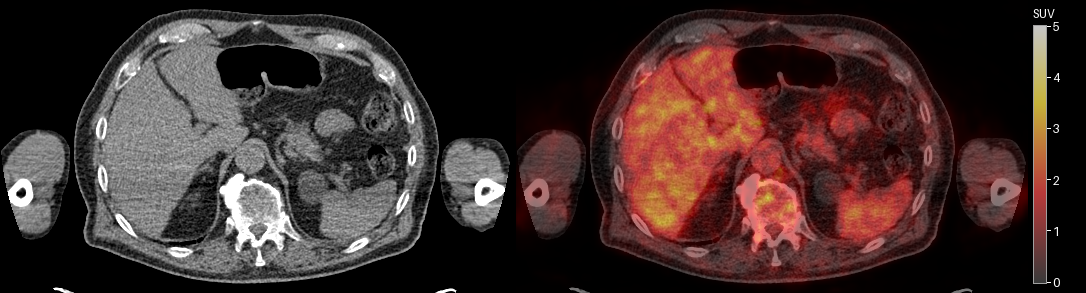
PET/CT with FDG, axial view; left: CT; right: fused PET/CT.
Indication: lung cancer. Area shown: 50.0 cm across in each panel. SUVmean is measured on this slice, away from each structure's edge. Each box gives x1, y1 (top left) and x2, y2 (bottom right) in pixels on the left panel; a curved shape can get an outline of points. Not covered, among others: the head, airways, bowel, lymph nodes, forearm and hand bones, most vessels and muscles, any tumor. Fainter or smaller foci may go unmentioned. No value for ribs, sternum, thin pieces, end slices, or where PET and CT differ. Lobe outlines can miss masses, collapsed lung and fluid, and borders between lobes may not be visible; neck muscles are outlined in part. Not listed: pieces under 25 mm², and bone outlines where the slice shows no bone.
Abdominal level.
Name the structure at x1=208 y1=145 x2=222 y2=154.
IVC.
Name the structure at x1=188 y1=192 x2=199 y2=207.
Right kidney.
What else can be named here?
Pancreas: x1=286 y1=121 x2=322 y2=162; mean SUV 1.5
Right humerus: x1=8 y1=178 x2=32 y2=207; mean SUV 0.8
Left kidney: x1=300 y1=175 x2=320 y2=202
Left ribs: x1=386 y1=74 x2=394 y2=80 and x1=405 y1=101 x2=413 y2=122 and x1=409 y1=146 x2=414 y2=164 and x1=397 y1=191 x2=408 y2=213 and x1=282 y1=217 x2=299 y2=239 and x1=346 y1=238 x2=368 y2=251
Stomach with its contents: x1=215 y1=43 x2=325 y2=105; mean SUV 0.3
Right ribs: x1=117 y1=74 x2=133 y2=87 and x1=97 y1=117 x2=106 y2=137 and x1=98 y1=165 x2=106 y2=190 and x1=115 y1=214 x2=136 y2=236 and x1=227 y1=218 x2=233 y2=228 and x1=167 y1=248 x2=191 y2=256
Aorta: x1=235 y1=145 x2=263 y2=173; mean SUV 1.5
Left humerus: x1=475 y1=178 x2=503 y2=205; mean SUV 0.5
Portal or splenic vein: x1=332 y1=175 x2=347 y2=190 and x1=194 y1=123 x2=205 y2=133 and x1=284 y1=148 x2=297 y2=156
Vertebrae (parts of two levels): x1=220 y1=174 x2=283 y2=250 and x1=255 y1=251 x2=263 y2=265; mean SUV 1.9
Left paraspinal muscles: x1=266 y1=243 x2=323 y2=267; mean SUV 0.6
Right paraspinal muscles: x1=192 y1=243 x2=253 y2=268; mean SUV 0.6
Spleen: x1=320 y1=180 x2=396 y2=241; mean SUV 1.9
Liver: x1=103 y1=46 x2=248 y2=234; mean SUV 2.1
Right adrenal: x1=197 y1=157 x2=214 y2=173